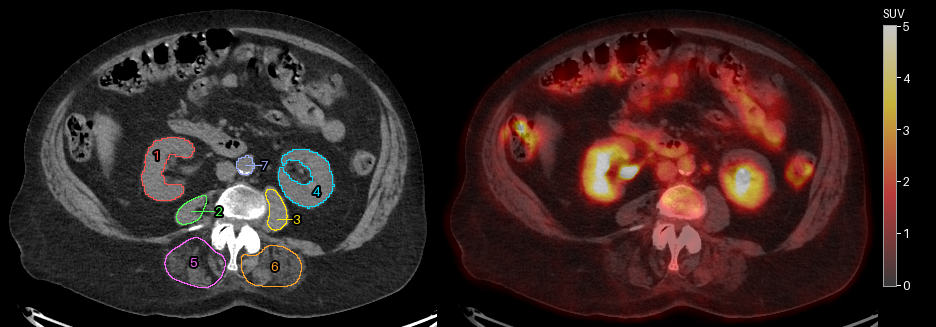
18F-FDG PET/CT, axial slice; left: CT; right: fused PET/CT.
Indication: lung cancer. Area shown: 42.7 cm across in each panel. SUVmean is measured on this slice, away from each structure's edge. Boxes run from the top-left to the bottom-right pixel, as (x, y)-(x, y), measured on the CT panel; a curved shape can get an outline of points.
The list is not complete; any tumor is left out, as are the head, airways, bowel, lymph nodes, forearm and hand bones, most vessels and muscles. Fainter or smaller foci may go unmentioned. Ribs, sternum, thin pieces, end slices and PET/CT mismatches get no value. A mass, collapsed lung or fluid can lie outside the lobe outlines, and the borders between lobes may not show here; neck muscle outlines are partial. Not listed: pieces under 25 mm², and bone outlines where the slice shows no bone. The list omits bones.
Abdomen.
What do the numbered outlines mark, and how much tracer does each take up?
1: right kidney, SUVmean about 4.0
2: right psoas, SUVmean about 0.5
3: left psoas, SUVmean about 0.6
4: left kidney, SUVmean about 2.5
5: right deep back muscles, SUVmean about 0.5
6: left deep back muscles, SUVmean about 0.7
7: aorta, SUVmean about 2.4
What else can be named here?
Liver: (95, 115)-(117, 166)
Inferior vena cava: (216, 161)-(235, 180); SUVmean about 2.1
Increased uptake in or close to the left kidney lies at (295, 169)-(308, 194); peak over SUV 5, where the scale ends. On PET there is increased uptake at (152, 153)-(168, 192) and (179, 166)-(196, 177), in or next to the right kidney (brightest of these: peak over SUV 5, where the scale ends).
There is also increased uptake at (77, 124)-(82, 132) (peak over SUV 5, where the scale ends), outside the named organs.